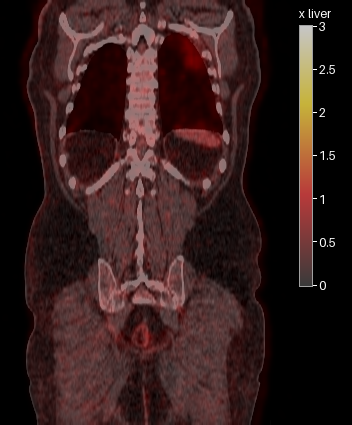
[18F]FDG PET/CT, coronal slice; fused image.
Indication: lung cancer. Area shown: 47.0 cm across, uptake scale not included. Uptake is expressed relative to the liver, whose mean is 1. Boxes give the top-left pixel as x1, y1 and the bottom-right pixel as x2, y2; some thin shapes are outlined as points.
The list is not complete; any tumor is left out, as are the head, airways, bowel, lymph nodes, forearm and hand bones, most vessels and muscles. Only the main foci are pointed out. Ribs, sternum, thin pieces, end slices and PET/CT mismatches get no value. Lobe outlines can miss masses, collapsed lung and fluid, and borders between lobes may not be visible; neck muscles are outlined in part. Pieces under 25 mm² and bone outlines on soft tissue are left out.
The plane lies in the back part of the trunk.
Anatomy and uptake:
Lower lobe of the left lung: x1=159 y1=34 x2=221 y2=133; about 0.3 x liver
Lower lobe of the right lung: x1=67 y1=53 x2=126 y2=136; about 0.3 x liver
Upper lobe of the right lung: x1=92 y1=44 x2=120 y2=61
Spleen: x1=175 y1=128 x2=219 y2=146; about 0.7 x liver
Left paraspinal muscles: x1=144 y1=172 x2=191 y2=277 and x1=146 y1=6 x2=167 y2=27; about 0.3 x liver
Right paraspinal muscles: x1=90 y1=175 x2=136 y2=280 and x1=117 y1=9 x2=138 y2=33; about 0.3 x liver
Left gluteus maximus: x1=159 y1=281 x2=240 y2=424; about 0.3 x liver
Right gluteus maximus: x1=53 y1=281 x2=126 y2=424; about 0.3 x liver
Left gluteus medius: x1=186 y1=266 x2=197 y2=280
Right gluteus medius: x1=88 y1=272 x2=93 y2=286
Left iliac bone: x1=167 y1=256 x2=183 y2=305; about 0.3 x liver
Right iliac bone: x1=98 y1=259 x2=115 y2=311; about 0.4 x liver
Sacrum: outline 140,269 144,275 147,275 148,281 162,281 163,286 173,297 175,308 161,305 159,291 151,290 145,280 140,280 133,287 133,290 123,294 121,308 116,308 115,311 112,311 113,294 116,291 120,291 121,284 125,284 126,281 136,281 139,277 137,272 and x1=132 y1=294 x2=155 y2=302; about 0.4 x liver
Left scapula: outline 227,12 232,12 232,18 219,34 216,44 220,66 220,74 218,74 218,62 213,37 210,33 202,33 201,30 196,30 195,27 190,27 190,25 196,25 197,28 220,28 225,21
Right scapula: outline 61,12 65,16 68,27 72,31 77,31 78,34 87,34 88,31 94,31 98,25 102,25 101,30 98,30 94,36 84,36 83,40 78,41 70,62 72,77 69,77 68,66 73,44 67,31 61,27; about 0.3 x liver
Vertebrae (parts of 16 levels): x1=140 y1=3 x2=144 y2=8 and x1=140 y1=12 x2=145 y2=21 and x1=158 y1=22 x2=164 y2=27 and x1=132 y1=25 x2=153 y2=36 and x1=127 y1=34 x2=138 y2=43 and x1=145 y1=34 x2=153 y2=52 and x1=132 y1=53 x2=153 y2=68 and x1=130 y1=69 x2=153 y2=83 and x1=129 y1=81 x2=153 y2=96 and x1=128 y1=97 x2=153 y2=115 and x1=129 y1=112 x2=155 y2=130 and x1=129 y1=131 x2=135 y2=143 and x1=145 y1=131 x2=154 y2=146 and x1=122 y1=150 x2=156 y2=180 and x1=150 y1=169 x2=155 y2=180 and x1=126 y1=172 x2=131 y2=180 and x1=136 y1=178 x2=143 y2=196 and x1=151 y1=191 x2=155 y2=196 and x1=137 y1=200 x2=141 y2=218 and x1=137 y1=219 x2=142 y2=236 and x1=136 y1=237 x2=143 y2=252 and x1=137 y1=253 x2=142 y2=265; about 0.5 x liver
Right ribs: outline 115,34 123,34 126,40 123,40 122,43 119,43 118,40 117,43 102,43 97,49 93,49 88,55 84,55 86,47 96,44 97,41 107,41 108,37 114,37 and x1=127 y1=47 x2=132 y2=58 and x1=128 y1=62 x2=130 y2=71 and x1=77 y1=66 x2=85 y2=74 and x1=72 y1=84 x2=79 y2=93 and x1=66 y1=103 x2=71 y2=115 and x1=125 y1=112 x2=127 y2=118 and x1=59 y1=128 x2=64 y2=136 and x1=123 y1=131 x2=128 y2=140 and x1=60 y1=156 x2=64 y2=165 and outline 114,162 119,162 114,174 111,174 93,193 86,193 86,187 96,184 105,172 108,171 110,166 114,165 and x1=69 y1=175 x2=74 y2=186
Left ribs: outline 170,25 184,25 184,27 189,28 190,31 194,31 197,40 195,40 194,36 190,36 189,33 182,33 181,30 173,30 and x1=155 y1=34 x2=162 y2=43 and x1=203 y1=50 x2=210 y2=58 and x1=153 y1=50 x2=156 y2=58 and x1=208 y1=69 x2=215 y2=77 and x1=213 y1=84 x2=218 y2=93 and x1=216 y1=103 x2=221 y2=115 and x1=223 y1=131 x2=228 y2=143 and x1=156 y1=131 x2=158 y2=136 and x1=220 y1=159 x2=225 y2=171 and x1=162 y1=159 x2=180 y2=177 and x1=203 y1=178 x2=210 y2=190